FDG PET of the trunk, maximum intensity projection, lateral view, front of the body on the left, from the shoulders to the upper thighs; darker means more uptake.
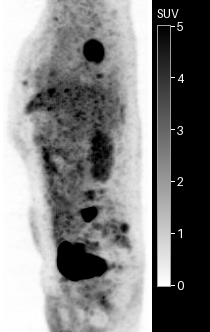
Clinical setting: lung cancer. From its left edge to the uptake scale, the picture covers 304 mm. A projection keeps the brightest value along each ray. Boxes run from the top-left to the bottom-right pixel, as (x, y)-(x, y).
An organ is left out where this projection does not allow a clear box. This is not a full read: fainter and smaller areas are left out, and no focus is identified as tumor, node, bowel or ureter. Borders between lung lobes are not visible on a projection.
From top to bottom:
Liver: (22, 78)-(120, 159); projected value about SUV 3.6
Urinary bladder: (55, 239)-(109, 282); peak over SUV 5, where the scale ends
Kidney region: (79, 132)-(115, 183); peak over SUV 5, where the scale ends
There is a focus of increased uptake at the level of the chest (peak over SUV 5, where the scale ends), at (82, 38)-(105, 65). Focal uptake at the level of the pelvis, at (77, 205)-(98, 222): peak over SUV 5, where the scale ends. A focus of increased uptake lies at the level of the abdomen, at (83, 190)-(94, 200); peak over SUV 5, where the scale ends. There is a focus of increased uptake at the level of the pelvis (peak SUV 4.9 in this picture), at (120, 223)-(127, 233). There is a focus of increased uptake at the level of the abdomen (peak SUV 4.7 in this picture), at (27, 100)-(33, 108). There is a focus of increased uptake at the level of the chest (peak SUV 4.0 in this picture), at (49, 70)-(56, 77).
Further areas of uptake project over the abdomen or pelvis at (42, 146)-(57, 174), (57, 237)-(64, 245) and (80, 242)-(87, 248); brightest of these: peak over SUV 5, where the scale ends.